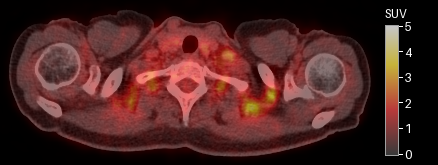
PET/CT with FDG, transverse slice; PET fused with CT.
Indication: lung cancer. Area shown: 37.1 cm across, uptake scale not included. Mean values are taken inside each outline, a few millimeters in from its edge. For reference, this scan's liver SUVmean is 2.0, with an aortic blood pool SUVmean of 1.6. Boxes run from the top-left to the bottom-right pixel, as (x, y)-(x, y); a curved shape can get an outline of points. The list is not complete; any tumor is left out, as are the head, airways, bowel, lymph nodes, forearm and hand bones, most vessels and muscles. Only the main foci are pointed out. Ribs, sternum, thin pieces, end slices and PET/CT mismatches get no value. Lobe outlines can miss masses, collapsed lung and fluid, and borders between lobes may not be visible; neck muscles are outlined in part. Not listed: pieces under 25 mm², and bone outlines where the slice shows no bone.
Level of the thoracic inlet.
Structures:
- Left thyroid lobe: (188, 29)-(210, 49)
- Right thyroid lobe: (168, 29)-(187, 48)
- Left deep back muscles: (192, 100)-(215, 125); SUVmean 0.9
- Right deep back muscles: (155, 96)-(178, 121); SUVmean 0.9
- Left clavicle: (259, 64)-(274, 87)
- Right clavicle: (96, 69)-(121, 97)
- Left humerus: (305, 53)-(345, 97); SUVmean 0.3
- Right humerus: (35, 43)-(80, 89); SUVmean 0.5
- Left scapula: (283, 75)-(317, 101) and (312, 111)-(334, 127); SUVmean 1.0
- Right scapula: (67, 68)-(99, 97) and (38, 97)-(61, 117); SUVmean 0.9
- Vertebra: (166, 63)-(208, 125); SUVmean 1.7
- Right rib: (136, 69)-(167, 82)
- Left rib: (207, 70)-(246, 90)
There is a focus of increased uptake in the lower neck, left of the midline (peak SUV 3.9 in this picture), at (245, 101)-(258, 113). There is a focus of increased uptake in the lower neck, left of the midline, next to the left clavicle (peak SUV 3.7 in this picture), at (267, 89)-(274, 100).